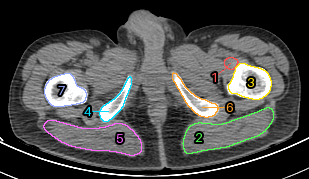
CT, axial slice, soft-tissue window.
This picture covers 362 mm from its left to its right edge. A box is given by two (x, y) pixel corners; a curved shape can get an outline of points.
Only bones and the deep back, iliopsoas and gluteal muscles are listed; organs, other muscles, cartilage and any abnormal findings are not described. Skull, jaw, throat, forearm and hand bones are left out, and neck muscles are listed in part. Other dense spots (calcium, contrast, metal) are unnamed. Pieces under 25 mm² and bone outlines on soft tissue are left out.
Pelvis.
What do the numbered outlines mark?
1: left iliopsoas
2: left gluteus maximus
3: left femur
4: right inferior pubic (ischiopubic) ramus and ischium
5: right gluteus maximus
6: left inferior pubic (ischiopubic) ramus and ischium
7: right femur